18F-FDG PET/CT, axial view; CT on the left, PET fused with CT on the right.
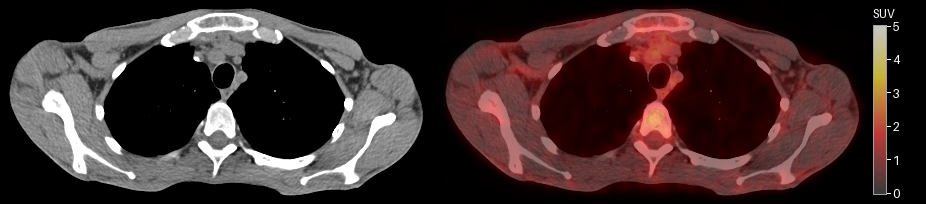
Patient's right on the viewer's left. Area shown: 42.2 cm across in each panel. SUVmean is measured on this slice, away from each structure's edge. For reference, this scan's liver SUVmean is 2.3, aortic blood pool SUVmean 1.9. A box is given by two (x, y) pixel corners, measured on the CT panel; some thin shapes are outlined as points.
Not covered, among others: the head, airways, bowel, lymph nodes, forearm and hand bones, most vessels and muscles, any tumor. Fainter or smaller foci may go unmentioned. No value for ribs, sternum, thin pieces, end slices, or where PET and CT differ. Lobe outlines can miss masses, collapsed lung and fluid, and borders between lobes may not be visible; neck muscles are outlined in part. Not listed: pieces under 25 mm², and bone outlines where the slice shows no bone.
Thoracic level.
Anatomy and uptake:
Left upper lobe: (227, 41)-(343, 157); SUVmean about 0.5, well below the liver
Right upper lobe: (104, 46)-(218, 155); SUVmean about 0.4, well below the liver
Left deep back muscles: (223, 155)-(254, 177); SUVmean about 0.7
Right deep back muscles: (178, 152)-(211, 174); SUVmean about 0.7
Left scapula: outline (389, 112) (395, 116) (393, 122) (376, 131) (355, 164) (357, 180) (348, 183) (342, 172) (328, 171) (301, 182) (302, 177) (309, 173) (332, 170) (348, 161) (365, 143) (374, 118); SUVmean about 0.8
Right scapula: outline (51, 89) (59, 91) (65, 99) (82, 142) (111, 165) (132, 172) (133, 177) (105, 167) (86, 154) (83, 157) (85, 171) (73, 167) (73, 153) (64, 134) (63, 121) (42, 105) (45, 94); SUVmean about 1.2
Sternum: (192, 13)-(256, 32)
Vertebra: (204, 104)-(234, 137) and outline (203, 141) (215, 150) (235, 146) (234, 151) (227, 154) (218, 164) (215, 172) (213, 172) (215, 163) (212, 158) (199, 148) (198, 144); SUVmean about 2.2
Right ribs: (161, 35)-(174, 46) and (112, 64)-(125, 78) and (96, 106)-(103, 120) and (106, 138)-(120, 152)
Left ribs: (321, 61)-(334, 72) and (344, 99)-(351, 111) and (332, 124)-(343, 142) and (247, 150)-(312, 168)